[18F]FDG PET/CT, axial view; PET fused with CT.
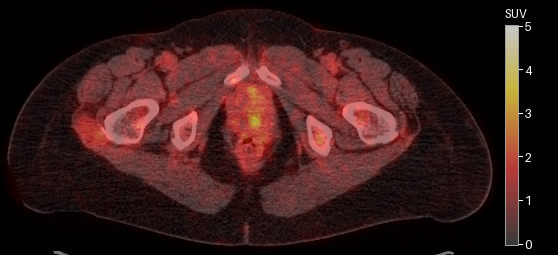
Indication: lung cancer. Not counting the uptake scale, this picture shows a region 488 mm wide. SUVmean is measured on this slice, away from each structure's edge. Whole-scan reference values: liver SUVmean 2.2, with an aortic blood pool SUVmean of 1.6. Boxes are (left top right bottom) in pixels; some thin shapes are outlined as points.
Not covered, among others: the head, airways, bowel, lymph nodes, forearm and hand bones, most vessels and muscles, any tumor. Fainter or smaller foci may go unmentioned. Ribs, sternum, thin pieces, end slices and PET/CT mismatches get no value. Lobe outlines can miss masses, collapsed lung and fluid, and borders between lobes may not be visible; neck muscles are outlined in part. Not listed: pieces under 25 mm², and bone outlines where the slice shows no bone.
The slice passes through the pelvis.
[{"structure": "bladder", "location": "(251 115 257 121)"}, {"structure": "left gluteus maximus", "location": "(266 147 398 215)", "uptake": "mean SUV 0.7"}, {"structure": "right gluteus maximus", "location": "(101 146 228 211)", "uptake": "mean SUV 0.7"}, {"structure": "left iliopsoas muscle", "location": "(341 75 365 98)", "uptake": "mean SUV 1.1"}, {"structure": "right iliopsoas muscle", "location": "(133 72 158 95)", "uptake": "mean SUV 0.9"}, {"structure": "left ischium", "location": "(307 116 331 155)", "uptake": "mean SUV 1.7"}, {"structure": "left pubis", "location": "(256 64 281 89)"}, {"structure": "right ischium", "location": "(172 112 197 149)", "uptake": "mean SUV 1.3"}, {"structure": "right pubis", "location": "(224 66 248 86)"}, {"structure": "left femur", "location": "(343 102 397 144)", "uptake": "mean SUV 1.2"}, {"structure": "right femur", "location": "(102 99 158 143)", "uptake": "mean SUV 1.2"}]